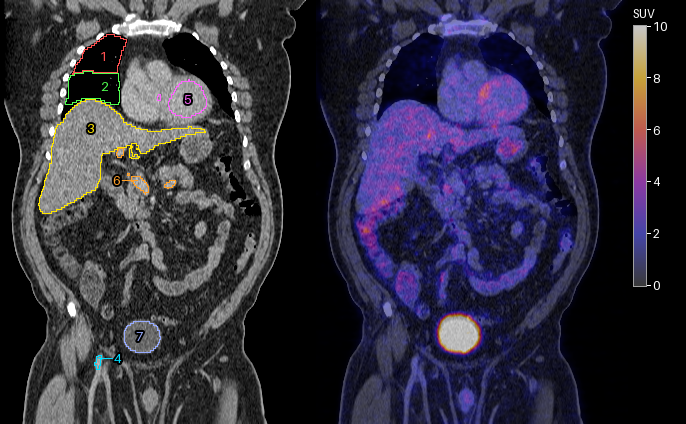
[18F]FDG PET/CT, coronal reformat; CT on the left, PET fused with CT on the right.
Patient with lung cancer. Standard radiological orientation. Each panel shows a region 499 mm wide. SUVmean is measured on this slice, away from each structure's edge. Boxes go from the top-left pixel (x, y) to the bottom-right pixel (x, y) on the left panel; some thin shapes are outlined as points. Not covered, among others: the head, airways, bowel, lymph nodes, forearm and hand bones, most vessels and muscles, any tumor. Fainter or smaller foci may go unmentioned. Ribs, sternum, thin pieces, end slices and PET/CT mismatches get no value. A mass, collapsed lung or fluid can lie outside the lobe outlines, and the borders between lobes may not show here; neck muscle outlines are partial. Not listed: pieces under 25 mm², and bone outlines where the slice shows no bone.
The plane lies in the middle of the trunk.
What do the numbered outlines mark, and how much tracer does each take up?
1: upper lobe of the right lung, mean SUV 0.7
2: middle lobe of the right lung, mean SUV 0.5
3: liver, mean SUV 2.7 outside the foci
4: right femoral artery
5: left ventricle, mean SUV 2.5
6: portal or splenic vein, mean SUV 1.8
7: bladder, peak above the display maximum of SUV 10
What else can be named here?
Gallbladder: (102, 176) to (105, 181)
Lower lobe of the right lung: (62, 103) to (74, 117)
Upper lobe of the left lung: outline (180, 34) (189, 34) (199, 41) (219, 64) (221, 74) (227, 83) (226, 89) (231, 98) (229, 108) (234, 117) (223, 110) (214, 92) (199, 76) (189, 70) (173, 65) (169, 61) (163, 43) (166, 39) (175, 38); mean SUV 0.7
Pancreas: (118, 180) to (147, 219) and (157, 165) to (193, 188); mean SUV 2.0
Stomach with its contents: (179, 133) to (212, 164); mean SUV 2.9
Heart muscle: outline (183, 73) (196, 75) (208, 86) (213, 99) (213, 106) (210, 112) (198, 121) (178, 125) (177, 123) (164, 121) (160, 117) (155, 101) (161, 100) (160, 86) (174, 75) (182, 75); mean SUV 3.1
Right atrium: (119, 79) to (153, 123); mean SUV 1.7
Right ventricle: (150, 103) to (158, 117)
Aorta: (127, 60) to (154, 98); mean SUV 2.4
Right femoral vein: (103, 366) to (105, 370)
Right ventricular outflow tract where it becomes the main pulmonary artery: (146, 60) to (170, 85); mean SUV 1.8
Right iliopsoas muscle: (74, 323) to (89, 357)
Right iliac bone: (66, 302) to (74, 316)
Right clavicle: (126, 15) to (133, 20)
Sternum: (129, 19) to (167, 35)
Right ribs: (112, 24) to (118, 33) and (96, 34) to (102, 38) and (77, 47) to (83, 53) and (70, 60) to (75, 67) and (63, 73) to (67, 80) and (60, 88) to (64, 97) and (58, 103) to (62, 113) and (49, 128) to (53, 136) and (46, 152) to (48, 158)
Left ribs: (172, 23) to (180, 31) and (192, 34) to (198, 38) and (210, 47) to (215, 53) and (220, 62) to (225, 68) and (227, 77) to (231, 83) and (232, 92) to (235, 100) and (235, 111) to (239, 121) and (243, 137) to (246, 145) and (244, 161) to (249, 168)
Increased uptake in or close to the bladder lies at (121, 313) to (164, 354); peak above the display maximum of SUV 10.
There is a focus of increased uptake in the liver (SUV up to 6.0 here), at (61, 199) to (72, 205). Focal uptake in the liver, at (74, 186) to (82, 190): SUV up to 5.1 here.
There is increased uptake outside the named organs at (44, 220) to (57, 234) and (53, 242) to (57, 247) (brightest of these: SUV up to 6.1 here).